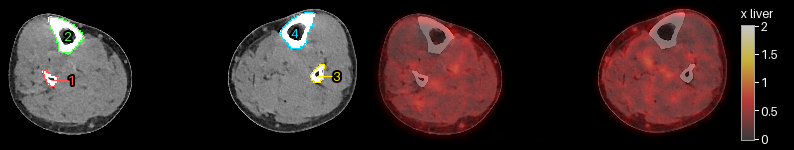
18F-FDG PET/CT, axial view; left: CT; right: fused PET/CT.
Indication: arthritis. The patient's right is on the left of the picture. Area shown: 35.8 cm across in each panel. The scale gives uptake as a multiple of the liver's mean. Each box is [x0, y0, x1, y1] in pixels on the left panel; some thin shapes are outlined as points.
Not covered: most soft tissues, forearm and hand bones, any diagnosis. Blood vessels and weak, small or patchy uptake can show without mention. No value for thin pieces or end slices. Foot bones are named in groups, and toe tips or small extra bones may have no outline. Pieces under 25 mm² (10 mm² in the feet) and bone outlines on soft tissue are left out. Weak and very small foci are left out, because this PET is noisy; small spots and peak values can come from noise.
The slice passes through the lower legs.
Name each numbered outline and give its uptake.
1: right fibula
2: right tibia, mean uptake 0.2 times the liver's
3: left fibula
4: left tibia, mean uptake 0.1 times the liver's